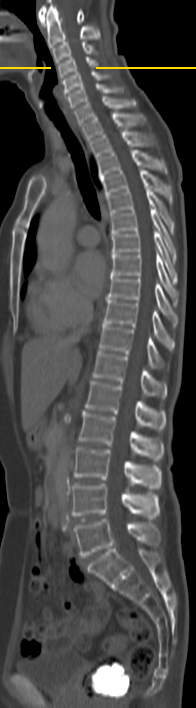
The yellow line on this side view shows where the following axial slice lies.
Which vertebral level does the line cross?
The slice is at C4.
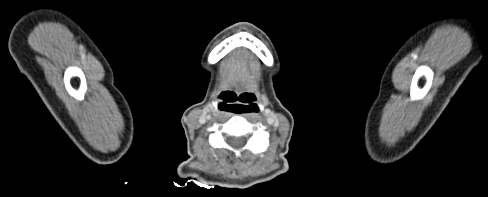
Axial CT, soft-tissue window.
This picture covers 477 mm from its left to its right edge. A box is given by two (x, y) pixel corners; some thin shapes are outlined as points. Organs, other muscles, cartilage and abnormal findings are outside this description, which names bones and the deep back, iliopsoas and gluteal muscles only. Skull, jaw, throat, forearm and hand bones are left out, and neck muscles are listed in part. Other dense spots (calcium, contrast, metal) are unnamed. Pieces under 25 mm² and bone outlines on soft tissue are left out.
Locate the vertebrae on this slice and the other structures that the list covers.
The C4 vertebra is at (223, 117)-(253, 134) and (245, 123)-(268, 151) and (209, 123)-(231, 148). Left humerus: (410, 65)-(432, 100). The right humerus is at (64, 65)-(86, 100).